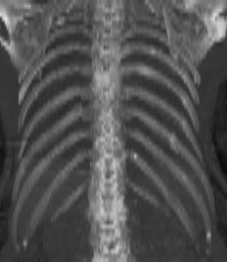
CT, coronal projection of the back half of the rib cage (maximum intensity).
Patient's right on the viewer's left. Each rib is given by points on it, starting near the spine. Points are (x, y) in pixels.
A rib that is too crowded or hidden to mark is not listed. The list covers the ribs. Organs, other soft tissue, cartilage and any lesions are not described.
Right 2nd rib: (59, 5)
Right 3rd rib: (80, 7)
Left 3rd rib: (138, 7)
Right 4th rib: (79, 16) (58, 22)
Left 4th rib: (138, 18) (158, 21)
Right 5th rib: (78, 28) (57, 34)
Left 5th rib: (136, 32) (157, 36)
Right 6th rib: (77, 47) (56, 53)
Left 6th rib: (135, 47) (156, 52)
Right 7th rib: (76, 70) (55, 76) (35, 92)
Left 7th rib: (135, 68) (155, 75) (176, 90)
Right 8th rib: (76, 91) (56, 103) (35, 120)
Left 8th rib: (135, 92) (156, 101) (177, 118)
Right 9th rib: (77, 112) (57, 130) (36, 146)
Left 9th rib: (135, 113) (157, 128) (178, 146)
Right 10th rib: (78, 134) (57, 151) (36, 173)
Left 10th rib: (136, 134) (157, 153) (178, 172)
Right 11th rib: (78, 157) (57, 182) (36, 214)
Left 11th rib: (136, 159) (157, 181) (177, 207)
Right 12th rib: (77, 192) (57, 212)
Left 12th rib: (136, 188) (156, 202)